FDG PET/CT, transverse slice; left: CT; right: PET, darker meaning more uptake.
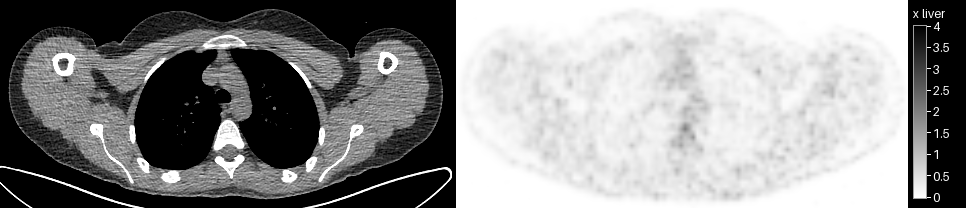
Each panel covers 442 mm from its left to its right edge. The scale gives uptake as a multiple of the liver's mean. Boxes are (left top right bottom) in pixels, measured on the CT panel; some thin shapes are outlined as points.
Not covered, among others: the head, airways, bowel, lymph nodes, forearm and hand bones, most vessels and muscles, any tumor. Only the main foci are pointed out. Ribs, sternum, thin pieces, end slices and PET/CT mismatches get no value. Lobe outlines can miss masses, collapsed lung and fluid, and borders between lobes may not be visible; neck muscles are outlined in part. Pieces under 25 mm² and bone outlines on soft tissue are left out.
Chest.
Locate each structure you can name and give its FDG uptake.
| Structure | Location | Uptake |
|---|---|---|
| lower lobe of the left lung | (249 143 311 167) | about 0.3 x liver |
| upper lobe of the left lung | (236 51 317 148) | about 0.3 x liver |
| upper lobe of the right lung | (136 53 221 168) | about 0.3 x liver |
| aorta | (223 69 251 116) | about 0.7 x liver |
| left paraspinal muscles | (236 163 263 183) | about 0.3 x liver |
| right paraspinal muscles | (196 164 227 183) | about 0.5 x liver |
| left humerus | (378 51 397 73) | about 0.3 x liver |
| right humerus | (52 53 74 75) | about 0.3 x liver |
| left scapula | (319 124 362 180) | - |
| right scapula | (90 124 132 181) | - |
| sternum | (204 35 244 47) | - |
| vertebra | (215 120 243 149) and (215 158 243 177) | about 1.2 x liver |
| right ribs | (145 61 163 80) and (130 126 135 142) and (138 158 147 173) and (162 172 178 182) | - |
| left ribs | (291 64 311 86) and (319 129 323 143) and (307 157 315 171) and (281 171 295 182) | - |